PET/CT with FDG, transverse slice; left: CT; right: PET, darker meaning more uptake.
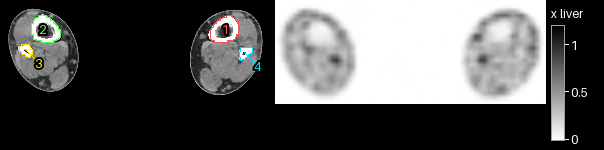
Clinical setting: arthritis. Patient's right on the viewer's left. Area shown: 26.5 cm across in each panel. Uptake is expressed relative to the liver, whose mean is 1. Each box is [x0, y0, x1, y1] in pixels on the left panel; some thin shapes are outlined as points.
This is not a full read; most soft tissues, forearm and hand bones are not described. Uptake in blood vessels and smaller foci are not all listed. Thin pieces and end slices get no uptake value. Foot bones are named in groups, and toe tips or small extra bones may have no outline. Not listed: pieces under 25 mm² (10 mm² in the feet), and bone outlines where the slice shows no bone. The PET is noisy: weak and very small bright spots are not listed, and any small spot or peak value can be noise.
Lower legs.
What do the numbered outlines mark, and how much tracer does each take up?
1: left tibia, about 0.1 x liver
2: right tibia, about 0.1 x liver
3: right fibula
4: left fibula